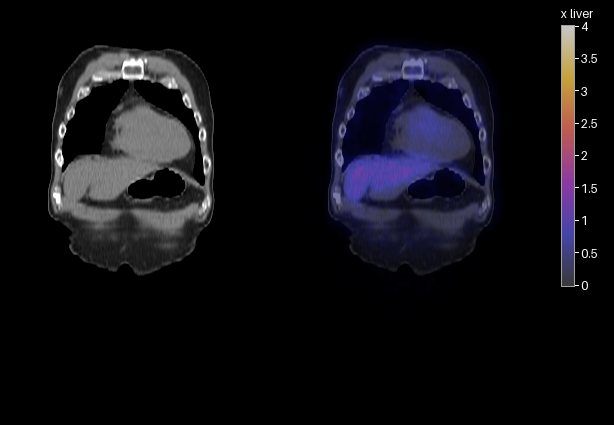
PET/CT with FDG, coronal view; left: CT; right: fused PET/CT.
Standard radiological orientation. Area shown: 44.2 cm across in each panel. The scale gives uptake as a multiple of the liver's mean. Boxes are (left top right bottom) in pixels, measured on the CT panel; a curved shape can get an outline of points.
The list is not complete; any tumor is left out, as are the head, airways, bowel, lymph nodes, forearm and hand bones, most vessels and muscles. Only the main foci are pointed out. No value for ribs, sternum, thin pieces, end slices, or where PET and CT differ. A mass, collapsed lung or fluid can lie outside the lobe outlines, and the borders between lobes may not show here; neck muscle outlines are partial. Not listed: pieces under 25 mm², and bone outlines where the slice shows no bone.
The plane lies in the front part of the trunk.
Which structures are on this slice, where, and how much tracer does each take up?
Liver (63 156 158 205): here 0.8 times the whole liver's mean. Right lower lobe: (63 156 72 168). The right middle lobe is at (63 103 114 158), mean uptake 0.2 times the liver's. The left upper lobe is at outline 135,81 150,81 151,84 155,84 156,81 162,87 168,87 169,91 179,91 185,108 191,109 193,112 198,131 203,183 194,174 197,150 193,131 178,115 175,115 174,111 169,111 163,105 156,105 151,99 143,96 138,87 135,86, mean uptake 0.2 times the liver's. Right upper lobe at (81 78 127 102). Stomach (126 169 185 199): mean uptake 0.2 times the liver's. Myocardium at (161 122 190 158). The left ventricle is at (173 134 184 149). The right ventricle is at (115 103 171 161), mean uptake 0.5 times the liver's. Sternum at (122 59 143 80). Right ribs at (79 91 82 96) and (68 109 73 118) and (59 125 65 136) and (56 150 62 158). The left ribs are at (183 97 190 105) and (194 112 200 121) and (199 128 205 143) and (203 156 209 171).